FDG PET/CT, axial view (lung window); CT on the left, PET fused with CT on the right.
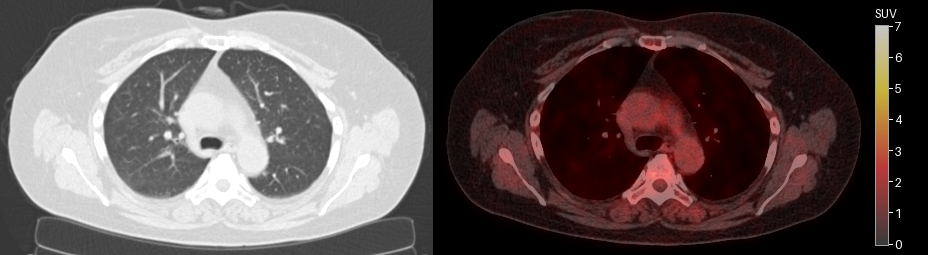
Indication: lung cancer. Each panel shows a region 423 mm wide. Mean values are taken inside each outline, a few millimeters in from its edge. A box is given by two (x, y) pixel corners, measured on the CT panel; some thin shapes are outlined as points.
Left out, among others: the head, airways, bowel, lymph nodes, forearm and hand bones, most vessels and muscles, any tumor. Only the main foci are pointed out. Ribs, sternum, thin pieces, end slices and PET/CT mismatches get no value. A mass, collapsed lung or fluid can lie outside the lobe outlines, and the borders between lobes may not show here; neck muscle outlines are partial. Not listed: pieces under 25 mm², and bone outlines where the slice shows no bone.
The slice passes through the chest.
Outlined structures:
- Lower lobe of the left lung: (248, 158)-(326, 198); mean SUV 0.5
- Lower lobe of the right lung: outline (204, 168) (189, 188) (167, 198) (147, 197) (125, 183) (180, 181)
- Upper lobe of the left lung: (217, 48)-(332, 163); mean SUV 0.6
- Upper lobe of the right lung: (104, 48)-(215, 183); mean SUV 0.6
- Aorta: (237, 135)-(266, 172) and (190, 93)-(224, 127); mean SUV 1.7
- Pulmonary artery: (233, 113)-(240, 123)
- Left paraspinal muscles: (227, 201)-(263, 221); mean SUV 1.4
- Right paraspinal muscles: (176, 201)-(218, 221); mean SUV 1.1
- Left scapula: outline (364, 154) (369, 157) (367, 163) (352, 174) (345, 188) (321, 213) (325, 204) (346, 184) (358, 157)
- Right scapula: outline (65, 148) (73, 152) (82, 173) (106, 199) (107, 204) (87, 183) (76, 166) (65, 159) (62, 154) (62, 150)
- Sternum: (202, 36)-(230, 50)
- Vertebrae (parts of two levels): (191, 155)-(253, 204) and (210, 161)-(214, 174)
- Right ribs: (142, 47)-(163, 61) and (100, 84)-(116, 101) and (93, 112)-(103, 126) and (94, 135)-(106, 160) and (185, 172)-(207, 198)
- Left ribs: (271, 52)-(295, 69) and (319, 93)-(333, 111) and (333, 118)-(341, 134) and (328, 142)-(338, 174) and (239, 175)-(257, 200)